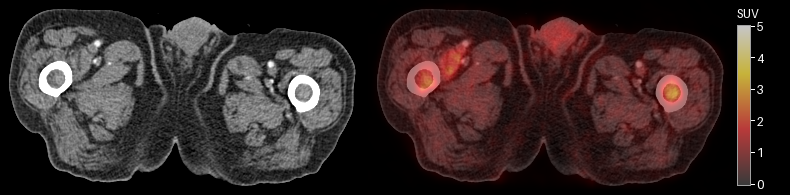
[18F]FDG PET/CT, transverse slice; left: CT; right: fused PET/CT.
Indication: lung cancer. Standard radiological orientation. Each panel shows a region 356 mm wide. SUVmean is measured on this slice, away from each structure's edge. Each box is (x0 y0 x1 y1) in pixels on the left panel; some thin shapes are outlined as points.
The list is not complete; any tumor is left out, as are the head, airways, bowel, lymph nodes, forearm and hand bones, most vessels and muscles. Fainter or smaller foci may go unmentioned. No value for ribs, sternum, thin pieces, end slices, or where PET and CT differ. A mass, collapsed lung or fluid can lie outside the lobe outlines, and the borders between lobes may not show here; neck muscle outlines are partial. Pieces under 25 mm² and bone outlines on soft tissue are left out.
Level of the upper thighs, below the pelvic bones.
[{"structure": "left gluteus maximus", "location": "(248 131 302 165)", "uptake": "SUVmean 0.6"}, {"structure": "right gluteus maximus", "location": "(52 113 111 165)", "uptake": "SUVmean 0.6"}, {"structure": "left femur", "location": "(288 74 319 111)", "uptake": "SUVmean 1.9"}, {"structure": "right femur", "location": "(39 60 71 96)", "uptake": "SUVmean 1.7"}]